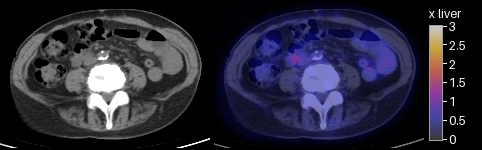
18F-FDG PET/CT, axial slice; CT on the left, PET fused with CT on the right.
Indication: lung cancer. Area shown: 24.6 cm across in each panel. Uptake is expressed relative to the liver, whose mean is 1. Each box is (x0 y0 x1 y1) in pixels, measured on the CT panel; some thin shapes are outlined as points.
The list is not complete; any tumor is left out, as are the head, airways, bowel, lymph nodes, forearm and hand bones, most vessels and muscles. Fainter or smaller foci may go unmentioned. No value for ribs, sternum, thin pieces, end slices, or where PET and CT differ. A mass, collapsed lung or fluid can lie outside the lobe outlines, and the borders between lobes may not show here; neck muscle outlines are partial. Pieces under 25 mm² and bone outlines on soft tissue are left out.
The slice passes through the abdomen.
Anatomy and uptake:
Inferior vena cava: (85 58 92 60)
Left deep back muscles: (115 104 153 128); mean uptake 0.3 times the liver's
Right deep back muscles: (60 106 104 129); mean uptake 0.3 times the liver's
Left psoas: (128 65 145 87); mean uptake 0.2 times the liver's
Right psoas: (66 69 83 91); mean uptake 0.3 times the liver's
Vertebrae (parts of two levels): (89 65 124 91) and (116 92 128 102) and (87 94 99 107) and outline 100,97 107,105 115,97 120,97 124,102 119,104 111,113 111,126 109,128 106,126 107,119 104,111 98,106 92,105; mean uptake 0.5 times the liver's